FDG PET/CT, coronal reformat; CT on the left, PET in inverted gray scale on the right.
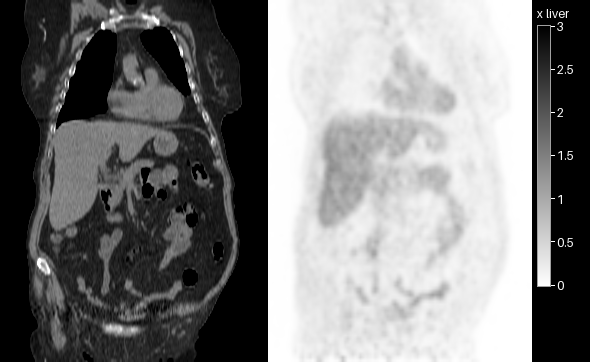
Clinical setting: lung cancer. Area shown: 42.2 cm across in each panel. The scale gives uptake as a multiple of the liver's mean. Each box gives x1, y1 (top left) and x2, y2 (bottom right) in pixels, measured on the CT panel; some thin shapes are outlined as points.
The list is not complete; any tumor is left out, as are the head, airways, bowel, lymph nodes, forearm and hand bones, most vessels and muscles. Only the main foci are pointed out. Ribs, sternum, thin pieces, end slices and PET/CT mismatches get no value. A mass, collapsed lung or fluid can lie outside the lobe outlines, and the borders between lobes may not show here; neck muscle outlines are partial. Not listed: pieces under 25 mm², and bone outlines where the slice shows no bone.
The plane lies in the middle of the trunk.
On this slice:
Liver: x1=49 y1=122 x2=163 y2=230; mean uptake on this slice 1.0 times the whole liver's mean
Right lower lobe: x1=56 y1=112 x2=94 y2=127
Right middle lobe: x1=61 y1=72 x2=111 y2=111; mean uptake 0.2 times the liver's
Left upper lobe: x1=142 y1=28 x2=189 y2=93; mean uptake 0.2 times the liver's
Right upper lobe: x1=75 y1=31 x2=115 y2=77; mean uptake 0.2 times the liver's
Pancreas: outline 135,159 152,159 154,164 152,168 147,168 146,164 144,168 140,168 132,180 129,180 126,184 120,202 116,202 116,187 119,178 123,177 126,169; mean uptake 0.6 times the liver's
Stomach: x1=154 y1=131 x2=177 y2=155; mean uptake 0.5 times the liver's
Myocardium: x1=145 y1=84 x2=183 y2=121; mean uptake 0.5 times the liver's
Right atrium: x1=106 y1=78 x2=129 y2=118; mean uptake 0.5 times the liver's
Left ventricle: x1=156 y1=90 x2=179 y2=118; mean uptake 0.7 times the liver's
Right ventricle: x1=129 y1=75 x2=160 y2=121; mean uptake 0.6 times the liver's
Aorta: x1=123 y1=53 x2=139 y2=83; mean uptake 0.8 times the liver's
Portal and splenic vein: x1=99 y1=162 x2=107 y2=177
Pulmonary artery: x1=145 y1=69 x2=155 y2=74
Right iliopsoas: x1=53 y1=278 x2=62 y2=305
Left pubic bone near the pubic tubercle: x1=131 y1=328 x2=136 y2=333
Right ilium: x1=37 y1=259 x2=49 y2=274
Right pubic bone near the pubic tubercle: x1=106 y1=325 x2=121 y2=333
Sternum: x1=113 y1=12 x2=149 y2=27
Right ribs: x1=87 y1=37 x2=90 y2=43 and x1=69 y1=66 x2=74 y2=74 and x1=65 y1=81 x2=68 y2=86 and x1=61 y1=90 x2=64 y2=99 and x1=56 y1=103 x2=60 y2=111 and x1=51 y1=125 x2=55 y2=130
Left ribs: x1=171 y1=31 x2=175 y2=40 and x1=179 y1=47 x2=182 y2=55 and x1=185 y1=66 x2=189 y2=74 and x1=189 y1=81 x2=194 y2=89 and x1=194 y1=94 x2=199 y2=102 and x1=203 y1=112 x2=207 y2=121 and x1=211 y1=137 x2=214 y2=139